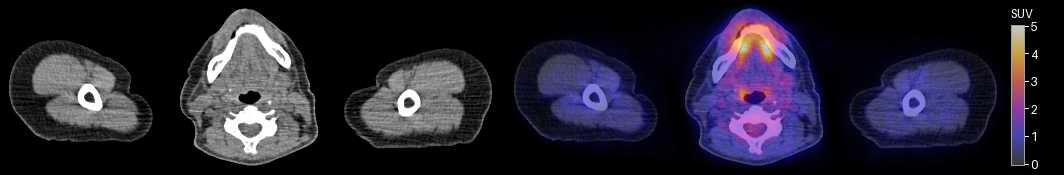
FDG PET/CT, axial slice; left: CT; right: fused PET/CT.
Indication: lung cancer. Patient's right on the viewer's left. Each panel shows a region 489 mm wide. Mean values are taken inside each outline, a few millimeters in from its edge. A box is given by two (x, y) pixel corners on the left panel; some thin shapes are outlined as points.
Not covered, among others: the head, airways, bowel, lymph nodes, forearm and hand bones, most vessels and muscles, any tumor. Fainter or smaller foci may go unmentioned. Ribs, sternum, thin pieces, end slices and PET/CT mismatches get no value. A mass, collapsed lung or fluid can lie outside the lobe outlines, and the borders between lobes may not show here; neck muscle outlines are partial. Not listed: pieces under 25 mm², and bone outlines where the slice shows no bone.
Level of the middle cervical spine.
Structures:
- Left humerus: (398, 89)-(419, 116); SUVmean about 1.0
- Right humerus: (78, 84)-(101, 110); SUVmean about 0.8
- Cervical vertebrae (parts of two levels): (245, 106)-(255, 111) and (225, 110)-(276, 152); SUVmean about 1.8
There is a focus of increased uptake at the level of the middle of the neck, over 4 cm in front of the spine, near the midline (peak over SUV 5, where the scale ends), at (226, 25)-(267, 61). A focus of increased uptake lies at the level of the middle of the neck, right of the midline, in front of the spine, at (234, 89)-(240, 97); peak SUV 3.7 in this picture.